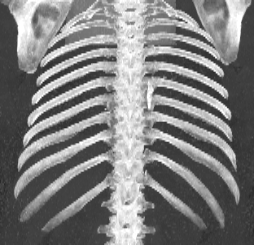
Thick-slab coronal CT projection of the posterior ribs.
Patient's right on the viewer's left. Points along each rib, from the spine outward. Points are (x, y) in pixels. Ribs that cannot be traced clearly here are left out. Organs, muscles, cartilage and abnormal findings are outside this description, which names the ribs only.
Right 1st rib: (100, 3)
Left 1st rib: (158, 3)
Right 2nd rib: (101, 13) (79, 16)
Left 2nd rib: (159, 12) (180, 13)
Right 3rd rib: (101, 23) (80, 27) (59, 37)
Left 3rd rib: (159, 21) (180, 23) (201, 32)
Right 4th rib: (101, 38) (80, 43) (59, 52)
Left 4th rib: (159, 35) (180, 38) (201, 45)
Right 5th rib: (101, 52) (80, 57) (59, 67)
Left 5th rib: (159, 48) (180, 52) (201, 60)
Right 6th rib: (101, 65) (79, 72) (58, 83)
Left 6th rib: (159, 66) (180, 70) (200, 78)
Right 7th rib: (100, 82) (79, 90) (58, 100)
Left 7th rib: (158, 81) (179, 87) (199, 95)
Right 8th rib: (99, 100) (79, 107) (58, 118)
Left 8th rib: (158, 99) (179, 104) (199, 114)
Right 9th rib: (99, 118) (78, 126) (58, 136)
Left 9th rib: (158, 116) (179, 123) (199, 133)
Right 10th rib: (99, 137) (78, 147) (57, 158)
Left 10th rib: (158, 134) (178, 143) (199, 156)
Right 11th rib: (99, 159) (78, 169) (56, 185)
Left 11th rib: (157, 157) (178, 168) (198, 186)
Right 12th rib: (98, 189) (76, 205) (55, 221)
Left 12th rib: (156, 186) (177, 203) (197, 220)